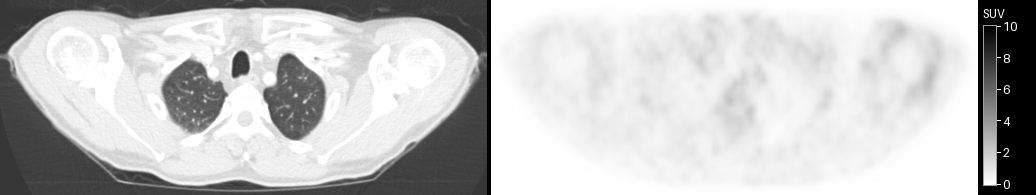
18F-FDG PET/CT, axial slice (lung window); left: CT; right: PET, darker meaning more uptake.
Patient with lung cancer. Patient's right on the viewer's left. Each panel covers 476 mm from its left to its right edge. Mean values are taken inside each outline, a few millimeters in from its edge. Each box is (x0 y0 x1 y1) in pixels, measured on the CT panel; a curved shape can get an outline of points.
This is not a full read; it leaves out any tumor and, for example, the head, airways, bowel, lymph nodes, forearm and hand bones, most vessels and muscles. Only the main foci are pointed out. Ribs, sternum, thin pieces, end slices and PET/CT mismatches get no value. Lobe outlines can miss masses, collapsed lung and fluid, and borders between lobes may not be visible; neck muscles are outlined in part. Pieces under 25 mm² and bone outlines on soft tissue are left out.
Chest.
Left upper lobe, (264 54 324 139), SUVmean 0.5. Right upper lobe, (162 59 226 133), SUVmean 0.6. The left deep back muscles are at (248 136 276 161), SUVmean 0.7. The right deep back muscles are at (208 134 241 159), SUVmean 0.7. Left clavicle, (262 17 330 40), SUVmean 0.9. Right clavicle (165 18 223 43): SUVmean 1.0. The left humerus is at (396 38 445 88), SUVmean 0.8. Right humerus, (47 27 98 80), SUVmean 0.5. Left scapula outline 384,45 390,48 388,62 396,68 408,92 398,94 394,108 336,148 322,163 319,156 355,133 368,119 375,92 369,66: SUVmean 1.0. Right scapula, outline 105,35 115,39 122,61 114,87 114,108 136,135 162,154 159,160 96,100 91,88 80,85 98,61 108,59 109,52 102,40, SUVmean 1.0. Vertebrae (parts of two levels): (230 85 258 101) and (214 102 273 139). Right ribs: (162 54 189 73) and (150 96 166 118) and (212 104 229 125) and (184 126 210 144). Left ribs: (296 54 323 75) and (325 94 338 119) and (262 105 269 120) and (290 140 310 152).